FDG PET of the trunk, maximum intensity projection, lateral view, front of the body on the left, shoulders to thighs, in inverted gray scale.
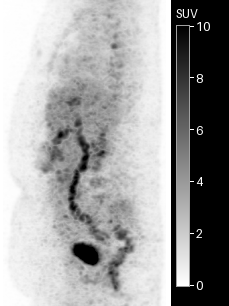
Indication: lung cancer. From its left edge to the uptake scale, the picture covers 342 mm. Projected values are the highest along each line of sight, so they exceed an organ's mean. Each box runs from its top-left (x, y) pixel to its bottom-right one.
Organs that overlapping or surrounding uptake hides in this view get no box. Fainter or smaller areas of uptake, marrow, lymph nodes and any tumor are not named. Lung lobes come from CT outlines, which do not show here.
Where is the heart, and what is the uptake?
At (54, 47) to (108, 90); peak SUV 4.6 in this picture.
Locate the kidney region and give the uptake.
At (78, 118) to (113, 183); peak SUV 9.2 in this picture.
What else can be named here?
Liver: (42, 74) to (121, 179); projected value about SUV 4.0
Urinary bladder: (68, 241) to (102, 269); peak above SUV 10, the top of the scale
There is a focus of increased uptake at the level of the chest (peak SUV 6.6 in this picture), at (109, 43) to (118, 49).
Further increased uptake at (102, 224) to (133, 291), (50, 126) to (69, 145) and (41, 161) to (53, 173) (brightest of these: peak above SUV 10, the top of the scale) lies outside the named organs, though on this projection it may overlap them. There is also increased uptake at (66, 112) to (110, 245), (46, 145) to (65, 164) and (54, 169) to (72, 189) on this projection (brightest of these: peak above SUV 10, the top of the scale).